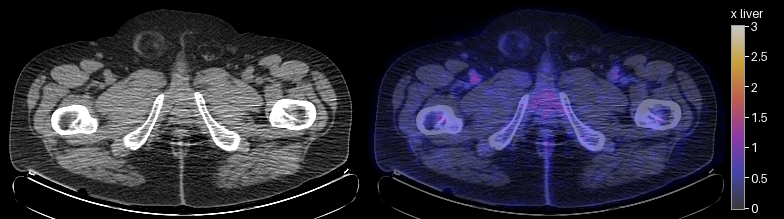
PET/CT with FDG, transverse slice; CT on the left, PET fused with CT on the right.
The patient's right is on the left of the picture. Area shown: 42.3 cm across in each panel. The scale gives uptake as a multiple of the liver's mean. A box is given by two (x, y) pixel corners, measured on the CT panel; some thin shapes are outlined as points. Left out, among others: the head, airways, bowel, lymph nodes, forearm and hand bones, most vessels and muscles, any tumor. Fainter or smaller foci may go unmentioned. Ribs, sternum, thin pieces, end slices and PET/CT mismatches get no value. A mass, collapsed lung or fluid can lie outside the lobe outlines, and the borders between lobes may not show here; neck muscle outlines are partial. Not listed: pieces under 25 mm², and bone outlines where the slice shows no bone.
Pelvis.
Left gluteus maximus (218, 143)-(303, 187): about 0.2 x liver. The right gluteus maximus is at (54, 149)-(140, 184), about 0.3 x liver. Left iliopsoas muscle (265, 85)-(281, 101): about 0.3 x liver. The left ischiopubic ramus and ischium are at outline (194, 93) (201, 95) (214, 121) (239, 136) (235, 149) (226, 150) (215, 143) (193, 98), about 0.5 x liver. Right ischiopubic ramus and ischium outline (161, 94) (163, 101) (160, 111) (145, 141) (136, 149) (126, 147) (124, 137) (147, 120) (156, 98): about 0.5 x liver. The left femur is at (270, 99)-(316, 130), about 0.5 x liver. Right femur (51, 105)-(96, 134): about 0.6 x liver.